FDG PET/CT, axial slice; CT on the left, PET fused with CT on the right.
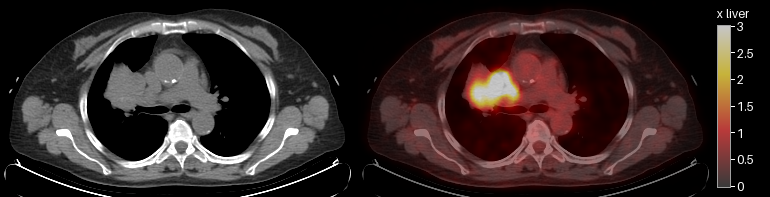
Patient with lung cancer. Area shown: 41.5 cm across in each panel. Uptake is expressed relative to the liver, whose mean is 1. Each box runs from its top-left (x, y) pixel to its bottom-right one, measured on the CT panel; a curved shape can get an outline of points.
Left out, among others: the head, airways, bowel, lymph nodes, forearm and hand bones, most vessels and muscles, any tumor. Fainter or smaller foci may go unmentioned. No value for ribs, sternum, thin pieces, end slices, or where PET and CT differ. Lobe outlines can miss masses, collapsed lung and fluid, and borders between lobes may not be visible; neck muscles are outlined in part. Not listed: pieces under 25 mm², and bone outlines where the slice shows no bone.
Thoracic level.
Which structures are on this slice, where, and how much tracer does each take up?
| Structure | Location | Uptake |
|---|---|---|
| left lower lobe | (201, 118) to (262, 156) | mean uptake 0.3 times the liver's |
| right lower lobe | outline (158, 117) (166, 122) (166, 130) (161, 143) (153, 152) (138, 160) (128, 160) (117, 155) (118, 150) (133, 148) (142, 143) | - |
| left upper lobe | (184, 34) to (268, 125) | mean uptake 0.2 times the liver's |
| right upper lobe | outline (148, 36) (156, 36) (156, 37) (154, 38) (151, 52) (149, 53) (148, 59) (146, 60) (143, 64) (139, 64) (131, 69) (129, 68) (127, 64) (125, 64) (123, 62) (120, 62) (119, 63) (114, 62) (112, 68) (109, 73) (106, 82) (106, 86) (102, 95) (103, 97) (106, 99) (106, 102) (108, 104) (108, 106) (106, 107) (107, 110) (111, 112) (109, 115) (110, 116) (112, 115) (120, 116) (120, 117) (117, 119) (115, 119) (112, 117) (111, 118) (114, 122) (112, 123) (112, 127) (114, 128) (113, 128) (112, 130) (114, 132) (116, 132) (115, 133) (115, 137) (116, 139) (119, 142) (120, 140) (123, 140) (126, 143) (126, 145) (125, 143) (123, 143) (122, 145) (127, 148) (130, 143) (122, 136) (121, 138) (120, 137) (119, 138) (119, 134) (121, 134) (124, 130) (128, 127) (129, 129) (128, 135) (129, 136) (131, 135) (127, 137) (130, 138) (129, 140) (131, 141) (135, 136) (138, 140) (141, 141) (142, 139) (146, 137) (143, 135) (141, 136) (139, 134) (140, 131) (139, 129) (137, 129) (134, 131) (133, 127) (135, 126) (134, 123) (136, 120) (141, 115) (147, 116) (149, 118) (152, 119) (156, 119) (156, 120) (154, 122) (151, 130) (144, 128) (145, 127) (143, 125) (142, 126) (141, 129) (142, 131) (149, 132) (148, 135) (142, 141) (142, 142) (136, 144) (135, 146) (133, 147) (122, 148) (121, 149) (118, 149) (117, 151) (115, 152) (113, 152) (111, 149) (109, 149) (105, 146) (102, 141) (99, 139) (98, 136) (96, 135) (95, 133) (93, 126) (91, 125) (90, 118) (88, 114) (88, 98) (89, 97) (89, 93) (90, 92) (91, 85) (93, 84) (93, 81) (95, 78) (96, 72) (98, 71) (100, 66) (101, 66) (103, 64) (103, 62) (107, 59) (109, 54) (113, 52) (118, 45) (121, 44) (123, 42) (125, 42) (126, 40) (128, 39) (147, 38) | mean uptake 0.3 times the liver's |
| aorta | (155, 53) to (183, 80) and (193, 111) to (213, 134) | mean uptake 0.7 times the liver's |
| pulmonary artery | (161, 63) to (216, 111) | mean uptake 0.7 times the liver's |
| left deep back muscles | (185, 157) to (209, 171) | mean uptake 0.4 times the liver's |
| right deep back muscles | (152, 157) to (178, 172) | mean uptake 0.4 times the liver's |
| left scapula | outline (289, 128) (295, 128) (297, 132) (287, 136) (281, 147) (261, 161) (256, 166) (253, 173) (248, 172) (247, 170) (251, 166) (280, 146) (285, 132) | - |
| right scapula | outline (59, 129) (67, 129) (70, 132) (72, 139) (76, 147) (87, 156) (96, 160) (103, 165) (109, 170) (109, 172) (105, 173) (103, 171) (102, 167) (96, 161) (94, 161) (82, 154) (74, 146) (73, 142) (69, 137) (65, 135) (59, 135) (57, 134) (57, 130) | - |
| sternum | (162, 22) to (186, 33) | - |
| vertebrae (parts of two levels) | (169, 121) to (191, 141) and (156, 143) to (175, 162) and (186, 143) to (206, 161) and (175, 155) to (185, 166) | - |
| right ribs | (105, 32) to (133, 57) and (81, 95) to (87, 121) and (87, 133) to (102, 151) and outline (166, 137) (168, 140) (167, 146) (153, 162) (133, 167) (124, 165) (123, 162) (137, 162) (149, 157) (163, 144) | - |
| left ribs | (218, 31) to (247, 54) and (266, 76) to (274, 97) and (259, 117) to (273, 138) and outline (194, 137) (205, 149) (216, 156) (235, 157) (247, 154) (247, 157) (238, 162) (210, 160) (193, 144) | - |
Increased uptake in the chest, right of the midline covers (111, 68) to (161, 107) (peak above 3 times the liver's mean, the top of the scale).